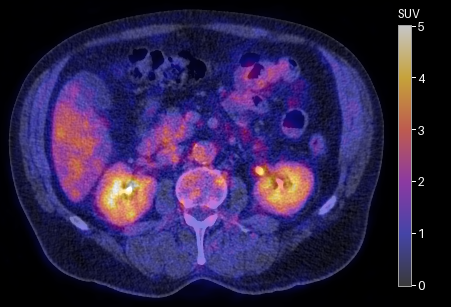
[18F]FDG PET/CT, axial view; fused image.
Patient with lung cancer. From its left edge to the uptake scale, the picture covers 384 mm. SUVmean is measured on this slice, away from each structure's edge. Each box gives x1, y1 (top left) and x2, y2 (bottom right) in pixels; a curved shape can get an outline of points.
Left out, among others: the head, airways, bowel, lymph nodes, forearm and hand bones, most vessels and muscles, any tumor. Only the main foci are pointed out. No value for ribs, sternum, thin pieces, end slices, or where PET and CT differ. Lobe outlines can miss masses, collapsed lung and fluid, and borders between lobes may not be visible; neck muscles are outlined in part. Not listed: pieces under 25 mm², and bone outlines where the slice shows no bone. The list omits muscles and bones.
Abdominal level.
[{"structure": "gallbladder", "location": "x1=73 y1=71 x2=110 y2=109", "uptake": "mean SUV 1.0"}, {"structure": "left kidney", "location": "x1=253 y1=162 x2=314 y2=213", "uptake": "mean SUV 3.2"}, {"structure": "right kidney", "location": "x1=96 y1=162 x2=157 y2=224", "uptake": "mean SUV 3.4"}, {"structure": "liver", "location": "x1=51 y1=80 x2=112 y2=201", "uptake": "mean SUV 2.3"}, {"structure": "pancreas", "location": "x1=153 y1=106 x2=194 y2=144", "uptake": "mean SUV 2.1"}, {"structure": "aorta", "location": "x1=191 y1=140 x2=215 y2=162", "uptake": "mean SUV 2.3"}, {"structure": "IVC", "location": "x1=158 y1=145 x2=183 y2=162", "uptake": "mean SUV 2.2"}]
On PET there is increased uptake at x1=271 y1=191 x2=279 y2=199 and x1=290 y1=182 x2=296 y2=191, in or next to the left kidney (brightest of these: SUV up to 4.5 here). Increased uptake in or close to the right kidney lies at x1=106 y1=179 x2=141 y2=208; peak above the display maximum of SUV 5.